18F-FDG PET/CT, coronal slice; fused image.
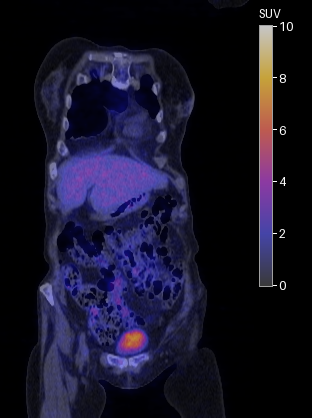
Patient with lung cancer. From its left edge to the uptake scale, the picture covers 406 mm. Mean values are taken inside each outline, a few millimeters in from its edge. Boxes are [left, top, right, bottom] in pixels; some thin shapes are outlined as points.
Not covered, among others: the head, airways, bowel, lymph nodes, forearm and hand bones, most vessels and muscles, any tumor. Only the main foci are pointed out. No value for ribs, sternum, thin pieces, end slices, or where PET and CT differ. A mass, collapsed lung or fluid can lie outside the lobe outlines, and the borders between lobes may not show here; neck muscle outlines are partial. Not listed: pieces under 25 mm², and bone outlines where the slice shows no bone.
The plane lies in the front part of the trunk.
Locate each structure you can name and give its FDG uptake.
On this slice:
- Urinary bladder: [116, 328, 147, 355]; peak SUV 7.5 in this picture
- Liver: [57, 154, 166, 213]; SUVmean about 2.5
- Right middle lobe: [66, 99, 105, 136]; SUVmean about 0.3, well below the liver
- Left upper lobe: [136, 77, 157, 117]
- Right upper lobe: [73, 82, 125, 110]; SUVmean about 0.4, well below the liver
- Stomach: outline 143,191 147,191 149,196 138,209 134,209 130,213 117,218 106,218 105,220 95,218 94,216 109,212 118,204 135,197; SUVmean about 1.9, below the liver
- Right external iliac or femoral artery: [76, 332, 84, 363]
- Right femoral vein: [82, 345, 88, 359]
- Right iliopsoas: [55, 307, 73, 353]; SUVmean about 1.0
- Left pubic bone near the pubic tubercle: [129, 354, 147, 366]; SUVmean about 1.9
- Right pubic bone: [106, 354, 127, 368]; SUVmean about 2.1
- Right ilium: [40, 283, 53, 305]; SUVmean about 1.2
- Sternum: [111, 52, 129, 89]
- Right ribs: [75, 75, 86, 83] and [66, 96, 70, 106] and [63, 118, 68, 128] and [57, 142, 66, 153] and [50, 163, 56, 177]
- Left ribs: [153, 84, 158, 95] and [156, 111, 162, 121] and [160, 131, 164, 141]